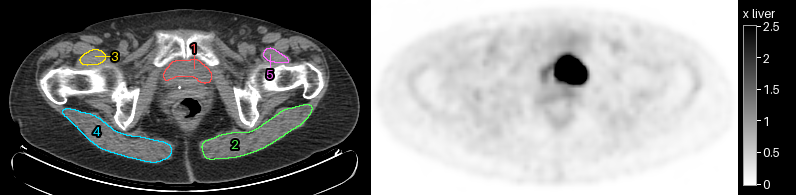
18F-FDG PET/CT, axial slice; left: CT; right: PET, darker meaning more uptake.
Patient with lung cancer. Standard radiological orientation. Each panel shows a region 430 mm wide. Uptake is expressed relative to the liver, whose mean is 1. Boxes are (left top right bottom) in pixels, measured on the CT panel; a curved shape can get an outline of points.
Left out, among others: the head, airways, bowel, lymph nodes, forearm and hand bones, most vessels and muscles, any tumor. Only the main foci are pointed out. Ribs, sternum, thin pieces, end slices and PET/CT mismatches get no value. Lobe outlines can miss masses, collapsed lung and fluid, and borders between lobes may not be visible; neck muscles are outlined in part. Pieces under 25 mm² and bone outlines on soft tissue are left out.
Pelvic level.
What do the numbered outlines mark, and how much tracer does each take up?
1: urinary bladder, peak above 2.5 times the liver's mean, the top of the scale
2: left gluteus maximus, mean uptake 0.3 times the liver's
3: right iliopsoas, mean uptake 0.5 times the liver's
4: right gluteus maximus, mean uptake 0.3 times the liver's
5: left iliopsoas, mean uptake 0.3 times the liver's
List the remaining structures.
Left femoral artery: (249 45 253 49)
Left femoral vein: (240 43 246 51)
Left ischium: (234 87 259 126); mean uptake 0.4 times the liver's
Left pubic bone: (186 34 217 65); mean uptake 0.9 times the liver's
Right ischium: (113 88 138 129); mean uptake 0.4 times the liver's
Right pubic bone: (154 33 184 66); mean uptake 0.6 times the liver's
Left femur: (263 64 322 98); mean uptake 0.2 times the liver's
Right femur: (41 68 106 104) and (114 73 122 88); mean uptake 0.3 times the liver's
Increased uptake in or close to the urinary bladder lies at (183 55 216 84); peak above 2.5 times the liver's mean, the top of the scale.